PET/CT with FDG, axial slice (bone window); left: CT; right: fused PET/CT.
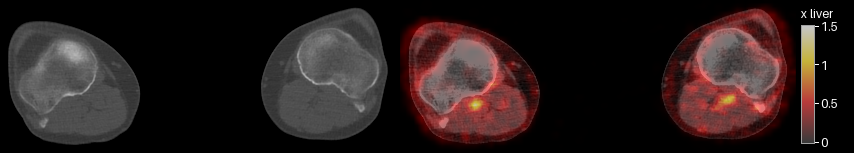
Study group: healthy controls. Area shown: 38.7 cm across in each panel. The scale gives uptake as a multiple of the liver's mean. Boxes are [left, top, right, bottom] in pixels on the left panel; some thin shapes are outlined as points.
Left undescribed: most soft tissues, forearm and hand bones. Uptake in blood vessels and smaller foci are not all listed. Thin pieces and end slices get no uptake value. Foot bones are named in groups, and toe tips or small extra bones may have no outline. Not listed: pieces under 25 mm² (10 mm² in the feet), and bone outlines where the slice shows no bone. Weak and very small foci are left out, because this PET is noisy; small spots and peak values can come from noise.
Level of the knees.
Left fibula at [351, 100, 364, 111]. The right fibula is at [39, 116, 48, 126]. The left tibia is at [296, 28, 378, 99], mean uptake 0.1 times the liver's. Right tibia [19, 38, 97, 114]: mean uptake 0.1 times the liver's.